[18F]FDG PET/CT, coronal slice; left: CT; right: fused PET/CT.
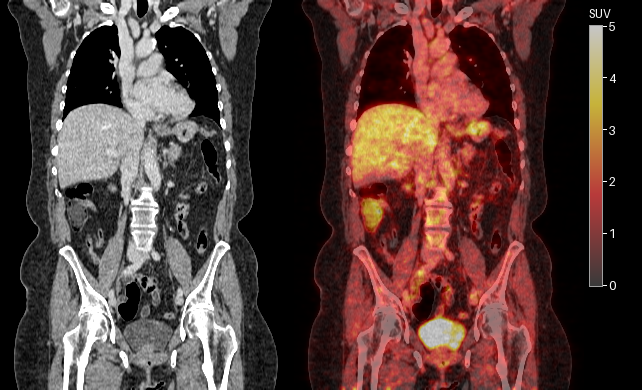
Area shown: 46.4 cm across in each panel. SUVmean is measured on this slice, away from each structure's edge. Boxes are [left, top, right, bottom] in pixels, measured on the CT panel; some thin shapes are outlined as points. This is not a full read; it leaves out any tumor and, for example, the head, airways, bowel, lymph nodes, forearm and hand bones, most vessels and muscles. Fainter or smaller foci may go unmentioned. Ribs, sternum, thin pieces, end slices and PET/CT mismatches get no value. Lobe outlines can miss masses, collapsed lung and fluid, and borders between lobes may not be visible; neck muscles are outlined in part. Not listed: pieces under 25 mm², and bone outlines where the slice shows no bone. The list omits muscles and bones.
The plane lies in the middle of the trunk.
Anatomy and uptake:
- Left adrenal: [163, 154, 174, 168]
- Bladder: [124, 319, 171, 348]; peak above the display maximum of SUV 5
- Left kidney: [183, 195, 185, 198]
- Liver: [56, 105, 143, 188]; mean SUV 3.0
- Lower lobe of the left lung: [190, 96, 219, 123]; mean SUV 0.5, well below the liver
- Lower lobe of the right lung: outline 68,96 118,99 120,106 106,104 105,102 90,102 89,104 82,104 72,108 63,117 65,99; mean SUV 0.8, well below the liver
- Middle lobe of the right lung: [67, 77, 118, 98]; mean SUV 0.6, well below the liver
- Upper lobe of the left lung: [156, 26, 216, 98]; mean SUV 0.5, well below the liver
- Upper lobe of the right lung: [68, 26, 119, 80]; mean SUV 0.5, well below the liver
- Pancreas: [167, 144, 180, 160]; mean SUV 2.1, below the liver
- Stomach with its contents: [158, 122, 197, 141]; mean SUV 3.0, similar to the liver
- Left lobe of the thyroid: [148, 0, 152, 8]
- Right lobe of the thyroid: [132, 0, 136, 10]
- Heart muscle: outline 173,86 184,88 194,103 193,110 186,117 177,121 167,119 161,115 162,112 164,114 178,114 186,108 185,99 172,89; mean SUV 1.5, below the liver
- Left atrium: [133, 79, 169, 110]; mean SUV 1.9, below the liver
- Right atrium: [123, 92, 151, 117]; mean SUV 2.1, below the liver
- Left ventricle: [162, 90, 185, 113]; mean SUV 1.9, below the liver
- Aorta: [143, 146, 160, 188] and [135, 39, 155, 57]; mean SUV 2.2, below the liver
- Left common iliac artery: [151, 251, 160, 260]
- Left iliac artery: [176, 289, 182, 295]
- Right iliac artery: [123, 259, 143, 275] and [109, 289, 113, 297]; mean SUV 2.0, below the liver
- Left external iliac vein: [175, 296, 182, 305]
- Left common iliac vein: [139, 253, 148, 258]
- Right common iliac vein: [126, 251, 138, 260]; mean SUV 1.5, below the liver
- Right iliac vein: [109, 298, 116, 305]
- IVC: [121, 152, 138, 203] and [131, 114, 144, 125] and [128, 242, 133, 246]; mean SUV 1.9, below the liver
- Portal or splenic vein: [106, 148, 117, 156] and [162, 148, 167, 153]
- Pulmonary artery: [136, 54, 160, 76]; mean SUV 1.9, below the liver
On PET there is increased uptake at [126, 319, 156, 346], [156, 343, 162, 346] and [162, 332, 166, 338], in or next to the bladder (highest among them: peak above the display maximum of SUV 5).